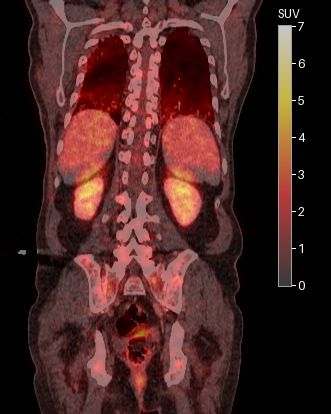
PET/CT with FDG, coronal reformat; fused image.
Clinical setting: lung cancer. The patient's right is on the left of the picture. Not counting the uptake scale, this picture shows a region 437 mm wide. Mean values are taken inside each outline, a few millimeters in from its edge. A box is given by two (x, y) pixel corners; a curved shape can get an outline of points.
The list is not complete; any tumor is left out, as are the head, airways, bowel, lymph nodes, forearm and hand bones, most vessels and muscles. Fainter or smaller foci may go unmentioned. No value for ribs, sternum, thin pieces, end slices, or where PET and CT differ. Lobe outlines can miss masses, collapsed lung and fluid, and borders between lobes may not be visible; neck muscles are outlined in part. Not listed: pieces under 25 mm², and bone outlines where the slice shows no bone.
The plane lies in the back part of the trunk.
Anatomy and uptake:
- Left kidney: (164, 178)-(201, 226); SUVmean about 3.4
- Right kidney: (74, 176)-(103, 220); SUVmean about 3.5
- Liver: (58, 111)-(117, 184); SUVmean about 2.5
- Left lower lobe: (160, 39)-(210, 113); SUVmean about 0.9
- Right lower lobe: (82, 58)-(127, 98) and (110, 111)-(119, 123) and (105, 97)-(109, 102); SUVmean about 1.0
- Left upper lobe: outline (181, 28) (184, 28) (184, 35) (186, 34) (189, 37) (189, 42) (191, 43) (192, 41) (195, 49) (199, 51) (201, 47) (207, 66) (196, 59) (187, 57) (180, 50) (178, 43) (172, 38) (168, 38) (176, 30) (180, 34) and (194, 37)-(199, 44)
- Right upper lobe: (94, 39)-(126, 65) and (117, 37)-(118, 42)
- Spleen: (162, 118)-(219, 184); SUVmean about 2.2 outside the focus
- Left deep back muscles: (148, 0)-(165, 23); SUVmean about 1.0
- Right deep back muscles: (121, 2)-(142, 27) and (105, 238)-(115, 248); SUVmean about 0.8
- Left gluteus maximus: outline (225, 315) (228, 315) (231, 320) (228, 349) (224, 354) (224, 368) (217, 378) (218, 394) (215, 404) (210, 411) (205, 411) (201, 406) (200, 393) (211, 376) (216, 363) (224, 355) (216, 332) (218, 318); SUVmean about 0.7
- Right gluteus maximus: outline (44, 309) (48, 309) (55, 318) (53, 334) (59, 340) (57, 341) (54, 355) (61, 365) (62, 379) (76, 399) (73, 413) (63, 413) (53, 378) (44, 361) (40, 331) (40, 318); SUVmean about 0.6
- Left gluteus medius: (185, 260)-(226, 331); SUVmean about 0.6
- Right gluteus medius: (51, 262)-(87, 323); SUVmean about 0.6
- Left ilium: (164, 249)-(196, 314); SUVmean about 1.6
- Left hip bone: (164, 320)-(186, 387); SUVmean about 1.4
- Right ilium: (74, 255)-(104, 312); SUVmean about 1.6
- Right hip bone: (87, 330)-(111, 385); SUVmean about 1.5
- Sacrum: (143, 264)-(167, 304) and (101, 264)-(123, 306) and (124, 277)-(144, 293); SUVmean about 1.8
- Left scapula: outline (227, 0) (237, 0) (237, 1) (235, 1) (234, 3) (232, 4) (232, 6) (229, 11) (229, 14) (227, 15) (225, 20) (223, 22) (223, 35) (224, 36) (224, 46) (225, 47) (225, 53) (226, 54) (226, 63) (225, 64) (225, 68) (226, 69) (226, 76) (227, 77) (227, 85) (228, 86) (228, 95) (226, 96) (225, 98) (225, 97) (222, 95) (222, 90) (224, 87) (224, 84) (226, 81) (226, 77) (225, 76) (225, 73) (224, 72) (224, 45) (223, 44) (223, 39) (222, 38) (222, 32) (221, 31) (221, 28) (217, 21) (210, 20) (209, 18) (205, 18) (205, 17) (203, 16) (203, 15) (219, 15) (222, 9) (223, 9) (226, 5) (227, 3); SUVmean about 0.7
- Right scapula: outline (51, 0) (61, 0) (65, 18) (68, 22) (95, 21) (93, 23) (82, 23) (81, 25) (75, 25) (74, 27) (71, 27) (68, 30) (68, 33) (64, 43) (64, 50) (63, 51) (63, 70) (61, 75) (61, 89) (64, 102) (62, 103) (61, 106) (57, 102) (57, 90) (60, 83) (60, 75) (62, 72) (62, 49) (63, 48) (63, 41) (66, 33) (66, 28) (64, 22) (59, 18) (57, 13) (55, 12) (51, 5) (50, 3); SUVmean about 0.6
- Vertebrae (parts of 17 levels): (143, 0)-(148, 3) and (143, 7)-(147, 14) and (142, 17)-(150, 27) and (135, 21)-(164, 38) and (124, 22)-(132, 31) and (133, 37)-(141, 48) and (150, 37)-(155, 48) and (135, 54)-(140, 68) and (148, 56)-(154, 70) and (133, 71)-(141, 83) and (146, 71)-(154, 85) and (132, 86)-(140, 98) and (146, 86)-(153, 100) and (132, 101)-(137, 111) and (145, 103)-(153, 113) and (130, 116)-(135, 126) and (145, 118)-(151, 128) and (127, 129)-(132, 143) and (144, 133)-(149, 145) and (124, 150)-(130, 162) and (143, 152)-(148, 164) and (122, 170)-(127, 183) and (142, 172)-(147, 183) and outline (124, 191) (129, 200) (129, 209) (127, 210) (128, 214) (126, 220) (126, 210) (128, 208) (116, 199) (116, 197) (121, 195) and (136, 193)-(150, 216) and outline (143, 206) (146, 214) (157, 215) (156, 222) (143, 221) (141, 225) (141, 241) (138, 241) (134, 228) (130, 230) (128, 237) (124, 241) (122, 239) (124, 237) (122, 233) (124, 223) (121, 220) (118, 222) (118, 215) (121, 212) (125, 212) (126, 223) (136, 217) (140, 221) (141, 208) and (102, 214)-(109, 222) and (143, 229)-(149, 239) and (116, 230)-(121, 241) and (156, 234)-(160, 239) and (119, 238)-(145, 258) and outline (147, 245) (151, 247) (151, 256) (148, 259) (149, 263) (144, 267) (135, 257) (139, 257) (140, 259) (146, 259) and outline (113, 249) (118, 249) (118, 256) (121, 259) (131, 257) (123, 267) (119, 265) (119, 259) (116, 256) (114, 256); SUVmean about 1.5
- Right ribs: (91, 22)-(123, 33) and (122, 36)-(130, 42) and (84, 39)-(95, 48) and (130, 49)-(135, 59) and (79, 56)-(85, 65) and (130, 64)-(134, 74) and (76, 75)-(82, 85) and (128, 79)-(132, 93) and (70, 94)-(76, 106) and (125, 94)-(131, 106) and (123, 111)-(129, 121) and (65, 114)-(69, 126) and (122, 129)-(126, 139) and (57, 140)-(61, 154) and (119, 152)-(123, 160) and (54, 178)-(57, 186)
- Left ribs: (165, 19)-(201, 29) and (158, 37)-(164, 44) and (201, 39)-(209, 46) and (155, 51)-(159, 61) and (208, 56)-(213, 66) and (155, 66)-(157, 76) and (211, 75)-(216, 87) and (154, 82)-(157, 93) and (213, 97)-(217, 111) and (152, 97)-(156, 108) and (152, 112)-(157, 123) and (215, 124)-(220, 138) and (151, 135)-(154, 141) and (149, 155)-(153, 164) and (223, 159)-(226, 173) and (215, 199)-(218, 207)
On PET there is increased uptake at (176, 185)-(189, 194) and (185, 200)-(189, 207), in or next to the left kidney (highest among them: peak SUV 5.0 in this picture). Increased uptake in or close to the right kidney lies at (79, 184)-(94, 198), (87, 176)-(89, 179) and (87, 204)-(90, 207); highest among them: peak SUV 4.7 in this picture.
Focal uptake over the spleen, at (176, 170)-(179, 175): peak SUV 4.0 in this picture.
There is increased uptake at (136, 332)-(143, 336) (peak SUV 4.5 in this picture).